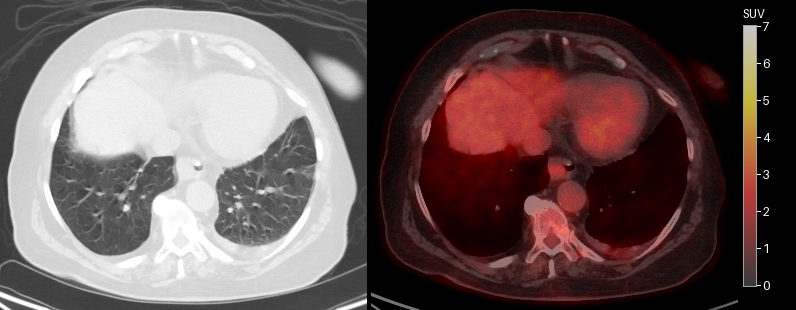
FDG PET/CT, axial view (lung window); CT on the left, PET fused with CT on the right.
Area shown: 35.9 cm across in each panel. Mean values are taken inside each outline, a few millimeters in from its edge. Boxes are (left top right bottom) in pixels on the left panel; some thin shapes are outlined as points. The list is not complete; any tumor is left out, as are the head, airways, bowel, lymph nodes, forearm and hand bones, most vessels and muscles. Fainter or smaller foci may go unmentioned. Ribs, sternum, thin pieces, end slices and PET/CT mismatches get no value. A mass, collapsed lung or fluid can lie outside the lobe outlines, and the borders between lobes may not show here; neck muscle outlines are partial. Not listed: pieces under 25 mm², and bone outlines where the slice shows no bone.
Lower chest and upper abdomen.
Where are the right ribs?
At (73 76 87 92) and (51 120 58 142) and (44 185 62 227) and (119 256 145 266).
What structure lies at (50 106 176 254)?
Lower lobe of the right lung, mean SUV 0.8.
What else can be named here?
Aorta: (187 180 215 211); mean SUV 1.7
Vertebrae (parts of two levels): (155 199 205 262) and (178 260 182 275); mean SUV 2.0
Liver: (74 71 166 153); mean SUV 2.5
IVC: (153 128 179 153); mean SUV 2.1
Right paraspinal muscles: (134 257 175 279); mean SUV 0.8
Right ventricle: (187 73 247 113); mean SUV 1.3
Heart muscle: (202 80 277 158); mean SUV 1.7
Lower lobe of the left lung: (214 115 316 250); mean SUV 0.6
Left ventricle: (222 88 268 140); mean SUV 2.2
Left paraspinal muscles: (185 257 228 276); mean SUV 0.7
Left ribs: (288 90 305 106) and (316 140 321 160) and (264 210 308 259) and (199 232 229 260)